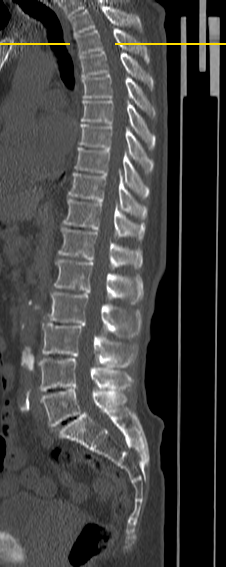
Sagittal CT along the spine; the yellow line, broken over the vertebra, marks the level of the next picture.
Level: T4.
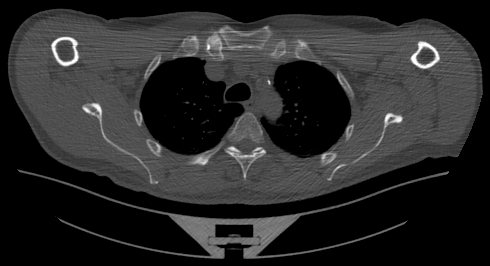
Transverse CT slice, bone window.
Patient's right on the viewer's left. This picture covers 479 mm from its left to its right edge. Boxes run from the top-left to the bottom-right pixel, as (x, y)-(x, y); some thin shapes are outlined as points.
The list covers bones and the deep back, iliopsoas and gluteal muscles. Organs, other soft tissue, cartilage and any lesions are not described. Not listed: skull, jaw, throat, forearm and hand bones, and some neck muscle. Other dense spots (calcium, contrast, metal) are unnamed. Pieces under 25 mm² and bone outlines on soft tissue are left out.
T4 vertebra at (229, 112)-(263, 142) and outline (226, 149) (239, 154) (251, 154) (263, 149) (265, 153) (255, 158) (244, 177) (238, 160) (227, 153). The part of T5 is at (227, 146)-(238, 151). Left 1st rib at (295, 41)-(316, 62). The left 2nd rib is at (336, 72)-(352, 96). The left 3rd rib is at (346, 125)-(352, 141). Left 4th rib at (321, 152)-(335, 165). Right 1st rib: (173, 37)-(197, 57). Right 2nd rib at (144, 55)-(160, 79). Right 3rd rib at (135, 109)-(141, 125). The right 4th rib is at (147, 140)-(160, 156). Right 5th rib: (186, 147)-(219, 164). Sternum: (219, 27)-(274, 50). Left clavicle at (269, 39)-(288, 57). Right clavicle: (204, 29)-(225, 59). The left humerus is at (410, 40)-(439, 69). The right humerus is at (51, 36)-(79, 66). Left scapula: outline (389, 112) (400, 114) (401, 121) (390, 124) (385, 129) (380, 142) (370, 152) (351, 163) (376, 144) (383, 130) (384, 118) and (328, 163)-(348, 179). Right scapula: outline (88, 101) (96, 101) (100, 105) (105, 135) (136, 156) (148, 168) (155, 183) (150, 182) (147, 170) (134, 157) (120, 151) (103, 137) (98, 119) (86, 113) (82, 107). Left deep back muscles at (250, 157)-(283, 182). Right deep back muscles at (209, 158)-(240, 181).